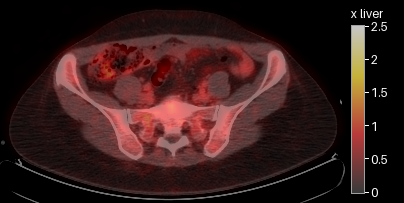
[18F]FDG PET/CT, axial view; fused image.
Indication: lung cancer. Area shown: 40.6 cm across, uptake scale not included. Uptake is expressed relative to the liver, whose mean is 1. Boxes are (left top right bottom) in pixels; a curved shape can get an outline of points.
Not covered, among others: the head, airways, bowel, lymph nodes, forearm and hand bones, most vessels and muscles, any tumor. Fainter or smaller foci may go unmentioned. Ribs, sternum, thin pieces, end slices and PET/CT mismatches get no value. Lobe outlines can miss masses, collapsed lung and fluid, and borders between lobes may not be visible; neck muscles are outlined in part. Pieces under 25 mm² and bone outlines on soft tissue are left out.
Pelvic level.
The right iliac artery is at (143 83 150 90). Left iliac vein at (196 93 208 102). Right iliac vein: (140 93 151 102). Left deep back muscles, (177 146 202 165), mean uptake 0.3 times the liver's. The right deep back muscles are at (145 146 169 165), mean uptake 0.4 times the liver's. Left gluteus maximus, (227 128 259 152), mean uptake 0.2 times the liver's. Right gluteus maximus (81 128 119 156): mean uptake 0.3 times the liver's. Left gluteus medius outline 283,79 286,80 286,90 281,104 245,131 233,133 233,127 245,109: mean uptake 0.3 times the liver's. Right gluteus medius, outline 59,88 69,91 103,117 111,126 114,137 107,137 70,115 59,101, mean uptake 0.3 times the liver's. Left iliopsoas, (205 70 265 104), mean uptake 0.2 times the liver's. Right psoas, (115 77 141 101), mean uptake 0.4 times the liver's. The right iliacus is at outline 84,86 92,92 115,99 119,107 115,108 98,102 87,93. Left ilium outline 273,50 280,52 284,60 281,77 236,115 224,147 214,156 206,155 204,147 217,122 219,107 237,105 258,90 268,70 268,55: mean uptake 0.7 times the liver's. Right ilium, outline 68,54 75,58 76,78 89,97 110,109 126,110 127,125 142,148 137,159 131,158 119,148 114,128 101,111 57,83 59,62, mean uptake 0.7 times the liver's. Sacrum, (127 96 217 141) and outline 182,136 186,137 188,143 178,147 173,156 166,147 157,145 159,138 163,137 169,144 174,144, mean uptake 0.8 times the liver's.